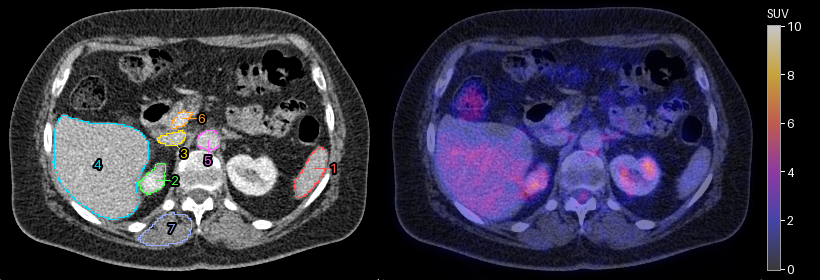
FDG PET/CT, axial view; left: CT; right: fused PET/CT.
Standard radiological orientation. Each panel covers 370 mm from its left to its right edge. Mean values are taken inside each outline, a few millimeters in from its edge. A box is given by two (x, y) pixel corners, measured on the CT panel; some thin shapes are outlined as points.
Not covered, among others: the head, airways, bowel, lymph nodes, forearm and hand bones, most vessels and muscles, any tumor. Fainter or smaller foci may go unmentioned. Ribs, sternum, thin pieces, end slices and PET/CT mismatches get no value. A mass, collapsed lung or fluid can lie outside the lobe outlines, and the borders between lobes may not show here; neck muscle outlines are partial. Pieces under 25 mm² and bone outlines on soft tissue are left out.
Abdomen.
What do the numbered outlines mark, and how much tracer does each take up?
1: spleen, mean SUV 1.8, below the liver
2: right kidney, mean SUV 4.4, above the liver
3: IVC, mean SUV 1.8, below the liver
4: liver, mean SUV 2.9
5: aorta, mean SUV 2.0, below the liver
6: portal or splenic vein
7: right paraspinal muscles, mean SUV 0.9
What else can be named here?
Left adrenal: (225, 130)-(241, 139)
Left kidney: (226, 155)-(276, 196); mean SUV 3.3, similar to the liver
Pancreas: outline (192, 98) (196, 100) (194, 103) (197, 104) (196, 109) (191, 111) (186, 108) (178, 111) (170, 125) (162, 122) (172, 104) (182, 100) (188, 100) (190, 103)
Left paraspinal muscles: (203, 210)-(254, 245); mean SUV 1.1
Vertebrae (parts of two levels): (178, 150)-(219, 169) and (183, 198)-(211, 225)
Right ribs: (52, 78)-(65, 91) and (45, 123)-(50, 149) and (163, 200)-(173, 209) and (72, 201)-(99, 222) and (128, 223)-(144, 231)
Left ribs: (312, 67)-(325, 88) and (326, 104)-(333, 128) and (308, 173)-(328, 203) and (225, 201)-(236, 209) and (254, 221)-(271, 228)
Increased uptake in or close to the left kidney lies at (260, 162)-(269, 173); SUV up to 5.9 here. Increased uptake in or close to the right kidney lies at (147, 182)-(154, 188); SUV up to 5.4 here.